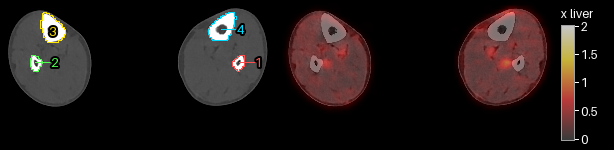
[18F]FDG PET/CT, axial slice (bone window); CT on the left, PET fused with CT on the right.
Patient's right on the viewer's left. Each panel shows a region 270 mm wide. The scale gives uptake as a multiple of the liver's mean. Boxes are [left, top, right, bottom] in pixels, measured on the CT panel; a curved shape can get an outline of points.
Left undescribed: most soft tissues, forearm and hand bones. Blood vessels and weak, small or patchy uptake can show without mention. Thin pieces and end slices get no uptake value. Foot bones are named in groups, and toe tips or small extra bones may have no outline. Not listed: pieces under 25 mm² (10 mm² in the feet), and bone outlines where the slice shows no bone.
The slice passes through the lower legs.
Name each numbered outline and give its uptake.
1: left fibula
2: right fibula
3: right tibia, mean uptake 0.1 times the liver's
4: left tibia, mean uptake 0.1 times the liver's